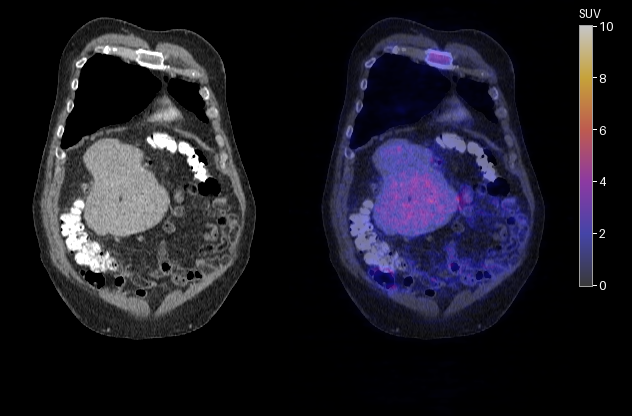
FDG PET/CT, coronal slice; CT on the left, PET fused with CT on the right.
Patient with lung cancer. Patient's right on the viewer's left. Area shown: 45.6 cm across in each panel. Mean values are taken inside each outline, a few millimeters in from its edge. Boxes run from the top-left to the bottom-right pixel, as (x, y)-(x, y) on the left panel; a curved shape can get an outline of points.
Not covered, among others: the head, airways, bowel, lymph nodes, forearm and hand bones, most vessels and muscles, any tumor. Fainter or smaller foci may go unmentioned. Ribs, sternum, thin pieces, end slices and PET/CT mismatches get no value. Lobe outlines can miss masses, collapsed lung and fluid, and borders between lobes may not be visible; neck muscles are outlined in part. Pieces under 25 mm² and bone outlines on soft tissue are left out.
The plane lies in the front part of the trunk.
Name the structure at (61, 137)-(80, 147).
Lower lobe of the right lung.
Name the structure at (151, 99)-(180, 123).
Right ventricle, mean SUV 1.2.
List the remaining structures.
Sternum: (136, 49)-(163, 68)
Liver: (82, 139)-(169, 235); mean SUV 2.6
Middle lobe of the right lung: (63, 81)-(158, 138); mean SUV 0.4
Upper lobe of the right lung: (80, 54)-(160, 91); mean SUV 0.4
Left rib: (204, 88)-(208, 98)
Upper lobe of the left lung: (168, 81)-(206, 121); mean SUV 0.3
Right ribs: (76, 58)-(85, 66) and (71, 81)-(77, 89) and (67, 101)-(72, 111) and (57, 126)-(63, 136) and (56, 150)-(64, 156)